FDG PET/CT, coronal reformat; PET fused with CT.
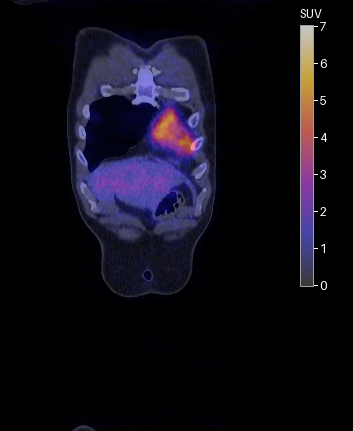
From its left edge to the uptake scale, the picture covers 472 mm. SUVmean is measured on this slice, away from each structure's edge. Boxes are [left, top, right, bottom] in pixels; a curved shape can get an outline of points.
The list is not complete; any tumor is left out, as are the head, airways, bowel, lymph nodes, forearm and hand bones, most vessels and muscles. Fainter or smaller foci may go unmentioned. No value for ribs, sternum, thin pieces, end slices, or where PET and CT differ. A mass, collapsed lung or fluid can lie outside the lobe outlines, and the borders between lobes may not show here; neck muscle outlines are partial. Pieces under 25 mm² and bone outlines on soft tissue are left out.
The plane lies in the front part of the trunk.
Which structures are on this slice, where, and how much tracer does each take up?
Structures:
- Liver: [88, 159, 181, 213]; mean SUV 1.8
- Middle lobe of the right lung: [84, 109, 154, 168]; mean SUV 0.3
- Upper lobe of the right lung: [91, 97, 151, 113]; mean SUV 0.3
- Stomach with its contents: [152, 189, 184, 218]; mean SUV 0.9
- Right ventricle: [154, 116, 184, 151]
- Sternum: [135, 66, 154, 104]
- Right ribs: [101, 86, 109, 96] and [83, 105, 89, 117] and [79, 126, 85, 138] and [77, 152, 86, 166] and [80, 182, 85, 192]
- Left ribs: [180, 90, 187, 100] and [189, 112, 198, 126] and [191, 139, 201, 149] and [196, 165, 205, 177]